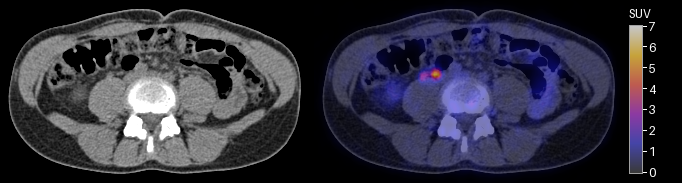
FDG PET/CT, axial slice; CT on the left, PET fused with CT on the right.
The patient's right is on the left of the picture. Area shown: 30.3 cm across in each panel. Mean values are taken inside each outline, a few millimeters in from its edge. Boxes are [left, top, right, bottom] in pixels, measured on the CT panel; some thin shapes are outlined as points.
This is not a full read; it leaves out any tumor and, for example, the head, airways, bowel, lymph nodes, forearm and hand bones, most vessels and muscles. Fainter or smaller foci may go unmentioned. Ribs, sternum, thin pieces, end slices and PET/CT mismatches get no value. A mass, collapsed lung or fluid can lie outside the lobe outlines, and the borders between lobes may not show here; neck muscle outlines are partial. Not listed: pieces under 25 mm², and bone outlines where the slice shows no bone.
The slice passes through the abdomen.
[{"structure": "right kidney", "location": "[73, 90, 82, 98]"}, {"structure": "left common iliac artery", "location": "[164, 71, 174, 81]"}, {"structure": "right common iliac artery", "location": "[134, 64, 146, 72]"}, {"structure": "left common iliac vein", "location": "[141, 71, 160, 76]"}, {"structure": "right common iliac vein", "location": "[126, 71, 139, 81]"}, {"structure": "left deep back muscles", "location": "[158, 131, 223, 164]", "uptake": "SUVmean 0.5"}, {"structure": "right deep back muscles", "location": "[80, 133, 145, 164]", "uptake": "SUVmean 0.5"}, {"structure": "left psoas", "location": "[178, 76, 214, 115]", "uptake": "SUVmean 0.5"}, {"structure": "right psoas", "location": "[87, 76, 125, 118]", "uptake": "SUVmean 0.7"}, {"structure": "vertebrae (parts of two levels)", "location": "[128, 84, 174, 112] and [124, 115, 141, 135] and [161, 115, 180, 134] and [132, 124, 144, 138] and [161, 126, 172, 137]"}]
There is increased uptake outside the named organs at [118, 71, 125, 76] (peak SUV 5.7 in this picture).